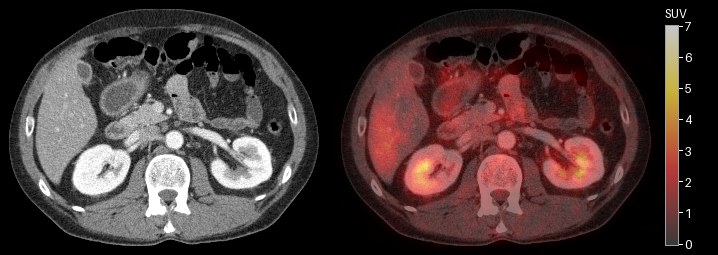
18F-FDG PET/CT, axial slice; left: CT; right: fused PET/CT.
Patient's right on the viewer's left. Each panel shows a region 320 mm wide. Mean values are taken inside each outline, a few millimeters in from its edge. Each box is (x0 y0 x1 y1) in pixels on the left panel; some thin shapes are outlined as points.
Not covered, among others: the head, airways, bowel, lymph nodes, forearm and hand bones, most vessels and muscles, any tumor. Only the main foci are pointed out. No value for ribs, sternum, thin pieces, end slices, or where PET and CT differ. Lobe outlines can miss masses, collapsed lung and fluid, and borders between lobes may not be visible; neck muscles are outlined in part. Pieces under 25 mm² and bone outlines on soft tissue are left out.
Abdominal level.
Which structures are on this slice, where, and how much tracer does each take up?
| Structure | Location | Uptake |
|---|---|---|
| gallbladder | (77 61 92 83) | - |
| left kidney | (211 137 272 188) | mean SUV 2.4 |
| right kidney | (72 144 130 194) | mean SUV 2.6 |
| liver | (36 50 96 182) | mean SUV 1.6 |
| pancreas | (126 104 164 125) | mean SUV 1.4 |
| stomach with its contents | (113 72 148 105) | mean SUV 1.6 |
| aorta | (165 130 182 148) | mean SUV 1.9 |
| IVC | (137 126 159 139) | - |
| left paraspinal muscles | (177 201 252 236) | mean SUV 0.7 |
| right paraspinal muscles | (85 206 162 237) | mean SUV 0.8 |
| left psoas muscle | (189 158 212 194) | mean SUV 0.9 |
| right psoas muscle | (126 163 142 196) | mean SUV 1.1 |
| vertebrae (parts of two levels) | (146 155 190 216) and (156 203 164 213) and (176 204 181 211) and (165 223 173 231) | mean SUV 1.9 |
| right ribs | (26 117 33 134) and (39 180 48 194) and (72 206 82 209) | - |
| left ribs | (288 107 296 122) and (283 166 290 182) and (256 195 264 199) | - |
On PET there is increased uptake at (85 162 96 172), in or next to the right kidney (SUV up to 4.7 here).